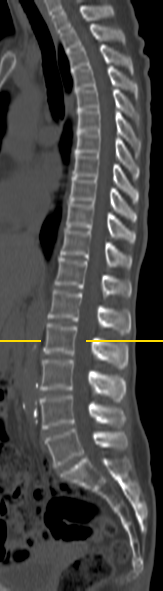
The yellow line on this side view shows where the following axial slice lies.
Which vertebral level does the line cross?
Level: L2.
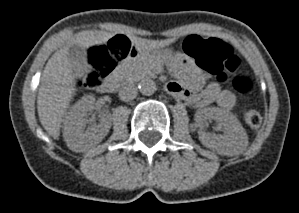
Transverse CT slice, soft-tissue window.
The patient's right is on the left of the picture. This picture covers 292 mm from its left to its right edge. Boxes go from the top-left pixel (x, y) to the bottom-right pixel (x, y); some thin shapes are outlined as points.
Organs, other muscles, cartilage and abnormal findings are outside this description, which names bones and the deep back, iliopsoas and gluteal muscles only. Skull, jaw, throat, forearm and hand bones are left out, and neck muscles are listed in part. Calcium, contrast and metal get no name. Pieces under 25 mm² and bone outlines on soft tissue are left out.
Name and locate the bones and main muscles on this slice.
Structures:
- L2: outline (148, 100) (160, 101) (166, 107) (170, 139) (189, 146) (156, 149) (150, 156) (150, 163) (147, 153) (141, 149) (108, 148) (130, 139) (134, 109) (137, 104)
- Right rib 10: (31, 72) to (39, 88)
- Right rib 11: (37, 130) to (47, 140)
- Left paraspinal muscles: (154, 150) to (213, 189)
- Right paraspinal muscles: (84, 152) to (146, 188)
- Left psoas muscle: (171, 104) to (189, 139)
- Right psoas muscle: (113, 107) to (127, 137)